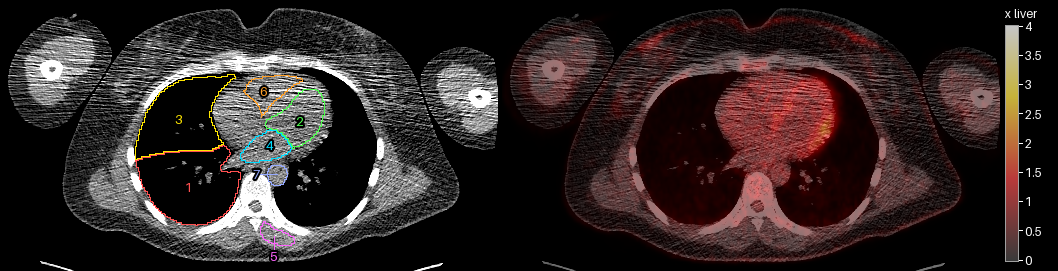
FDG PET/CT, transverse slice; left: CT; right: fused PET/CT.
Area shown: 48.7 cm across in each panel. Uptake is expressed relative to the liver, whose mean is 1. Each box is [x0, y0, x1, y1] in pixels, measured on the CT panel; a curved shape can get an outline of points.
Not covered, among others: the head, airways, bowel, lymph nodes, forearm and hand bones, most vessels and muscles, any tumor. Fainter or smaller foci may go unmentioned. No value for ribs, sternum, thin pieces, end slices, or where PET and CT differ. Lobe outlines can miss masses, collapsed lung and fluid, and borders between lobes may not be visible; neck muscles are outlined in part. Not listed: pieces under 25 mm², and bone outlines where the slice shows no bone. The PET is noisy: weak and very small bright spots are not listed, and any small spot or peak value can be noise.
Chest.
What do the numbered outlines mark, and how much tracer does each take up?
1: right lower lobe, mean uptake 0.3 times the liver's
2: left ventricle, mean uptake 0.9 times the liver's
3: right middle lobe, mean uptake 0.2 times the liver's
4: left atrium, mean uptake 0.8 times the liver's
5: left deep back muscles, mean uptake 0.3 times the liver's
6: right ventricle, mean uptake 0.9 times the liver's
7: aorta, mean uptake 0.8 times the liver's
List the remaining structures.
Left lower lobe: [273, 149, 372, 225]; mean uptake 0.3 times the liver's
Left upper lobe: outline 302,69 333,77 352,92 363,109 372,134 372,156 319,150 330,131 333,106 323,85 310,76 291,73; mean uptake 0.2 times the liver's
Myocardium: outline 303,81 319,82 327,89 331,120 327,134 318,145 297,154 295,147 310,141 322,126 325,115 322,93 316,88 303,88 281,111 265,121 263,115 277,99; mean uptake 1.4 times the liver's
Right atrium: [212, 92, 260, 145]; mean uptake 0.8 times the liver's
Right deep back muscles: [218, 221, 251, 242]; mean uptake 0.3 times the liver's
Left humerus: [468, 89, 491, 107]; mean uptake 0.3 times the liver's
Right humerus: [40, 60, 62, 80]; mean uptake 0.4 times the liver's
Sternum: [237, 57, 268, 69]
Vertebrae (parts of two levels): [229, 172, 280, 226] and [251, 220, 259, 228]; mean uptake 0.9 times the liver's
Right ribs: [146, 70, 186, 105] and [128, 146, 134, 163] and [131, 173, 140, 189] and outline 238,198 239,206 225,226 215,231 197,232 198,229 211,226 222,219 231,210 and [145, 201, 165, 223]
Left ribs: [328, 69, 353, 87] and [377, 138, 382, 157] and [369, 168, 378, 183] and [346, 197, 367, 222] and outline 272,199 279,212 289,222 309,230 310,233 299,234 283,227 270,205